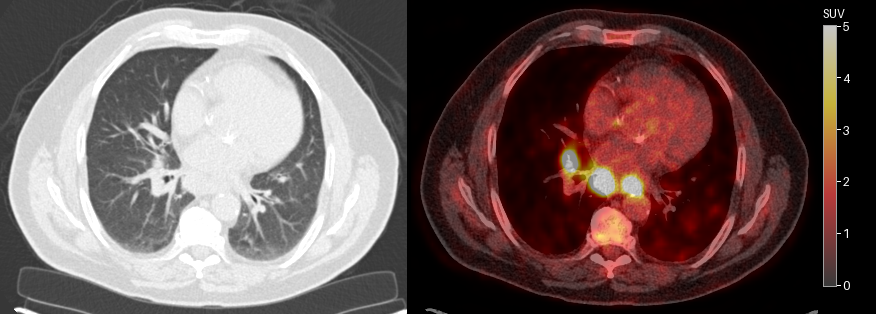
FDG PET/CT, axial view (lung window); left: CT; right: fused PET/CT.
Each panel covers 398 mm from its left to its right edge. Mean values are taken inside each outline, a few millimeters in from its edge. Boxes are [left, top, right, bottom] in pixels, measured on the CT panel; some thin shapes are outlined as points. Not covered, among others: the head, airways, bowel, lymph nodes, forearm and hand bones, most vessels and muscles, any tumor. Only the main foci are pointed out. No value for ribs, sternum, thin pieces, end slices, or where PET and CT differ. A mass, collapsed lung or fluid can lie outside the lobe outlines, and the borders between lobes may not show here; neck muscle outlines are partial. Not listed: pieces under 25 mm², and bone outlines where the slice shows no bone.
Chest.
The left lower lobe is at [229, 181, 315, 260], SUVmean about 0.9. Right lower lobe, [87, 156, 194, 252] and [164, 155, 180, 169], SUVmean about 0.6. Right middle lobe, [85, 47, 217, 161], SUVmean about 0.4. Left upper lobe, outline 269,56 275,56 292,67 308,84 317,101 325,146 325,169 315,208 302,205 280,186 258,185 252,180 256,173 277,164 296,145 304,121 302,104 293,82 269,60, SUVmean about 0.5. The myocardium is at [241, 89, 303, 161], SUVmean about 1.3. Left atrium [187, 133, 255, 175]: SUVmean about 1.6. Right atrium, [173, 81, 206, 134], SUVmean about 1.5. The left ventricle is at [236, 102, 289, 151], SUVmean about 1.5. Right ventricle, [209, 65, 277, 109], SUVmean about 1.3. The aorta is at [212, 193, 240, 220] and [210, 109, 228, 128], SUVmean about 1.7. Left deep back muscles [205, 266, 249, 285]: SUVmean about 0.9. Right deep back muscles [149, 263, 192, 282]: SUVmean about 0.7. Left scapula at outline 355,186 358,187 355,202 346,213 340,226 334,232 328,233 342,216 346,200. The right scapula is at outline 49,180 58,188 65,208 80,222 82,227 75,225 54,200 48,188. The sternum is at [190, 29, 225, 44]. The vertebra is at [182, 211, 219, 248] and [179, 255, 218, 271], SUVmean about 2.5. Right ribs at [92, 52, 123, 95] and [76, 127, 84, 163] and outline 81,190 86,195 100,227 101,237 107,246 101,242 88,223 82,206 and [164, 236, 182, 258]. Left ribs: [295, 61, 320, 98] and [326, 146, 334, 188] and outline 321,216 320,228 308,248 294,262 279,266 293,257 302,239 306,237 316,219 and [217, 240, 224, 257].
There is a focus of increased uptake in the chest, near the midline, next to the right lower lobe and the left atrium (peak over SUV 5, where the scale ends), at [171, 164, 205, 196]. Focal uptake in the right lung field, in or next to the right middle lobe, at [150, 149, 168, 175]: peak over SUV 5, where the scale ends. A focus of increased uptake lies in the chest, left of the midline, next to the aorta and the left atrium, at [210, 176, 232, 196]; peak over SUV 5, where the scale ends.